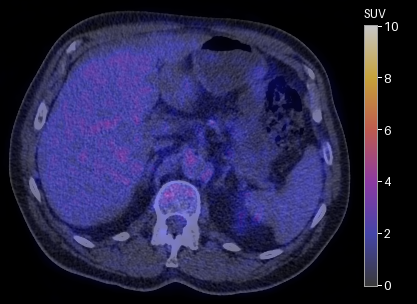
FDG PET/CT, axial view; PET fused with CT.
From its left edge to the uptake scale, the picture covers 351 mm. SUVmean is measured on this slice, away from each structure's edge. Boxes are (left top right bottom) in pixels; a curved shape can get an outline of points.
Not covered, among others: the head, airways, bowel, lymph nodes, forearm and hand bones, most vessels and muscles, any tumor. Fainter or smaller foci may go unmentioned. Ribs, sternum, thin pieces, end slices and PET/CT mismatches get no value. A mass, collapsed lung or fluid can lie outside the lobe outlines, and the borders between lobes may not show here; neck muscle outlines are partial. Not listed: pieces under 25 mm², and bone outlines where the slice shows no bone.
Abdomen.
Anatomy and uptake:
Left adrenal: (215 166 226 187)
Right adrenal: (139 156 157 188)
Liver: (36 32 209 225); mean SUV 2.0
Pancreas: (221 117 229 124)
Spleen: (245 145 321 242); mean SUV 1.6, below the liver
Stomach with its contents: (185 35 274 179); mean SUV 1.0, below the liver
Aorta: (181 154 206 178); mean SUV 2.2, similar to the liver
IVC: (153 140 170 150)
Portal or splenic vein: (144 118 170 130)
Left paraspinal muscles: (181 242 252 279); mean SUV 0.8
Right paraspinal muscles: (98 239 164 273); mean SUV 0.7
Right psoas muscle: (147 209 150 216)
Vertebrae (parts of two levels): (151 180 200 248) and (161 233 187 265); mean SUV 2.0
Right ribs: (34 106 46 128) and (30 177 40 199) and (113 233 127 239) and (74 236 92 247)
Left ribs: (324 142 331 164) and (312 203 324 225) and (224 243 240 250) and (261 249 281 258)